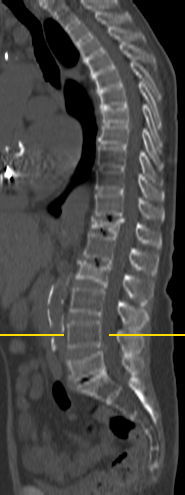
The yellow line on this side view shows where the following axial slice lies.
The line crosses the L4 vertebral body.
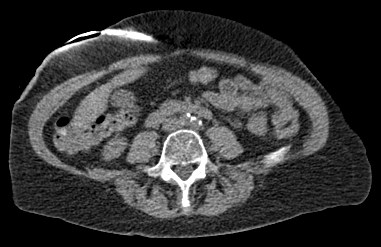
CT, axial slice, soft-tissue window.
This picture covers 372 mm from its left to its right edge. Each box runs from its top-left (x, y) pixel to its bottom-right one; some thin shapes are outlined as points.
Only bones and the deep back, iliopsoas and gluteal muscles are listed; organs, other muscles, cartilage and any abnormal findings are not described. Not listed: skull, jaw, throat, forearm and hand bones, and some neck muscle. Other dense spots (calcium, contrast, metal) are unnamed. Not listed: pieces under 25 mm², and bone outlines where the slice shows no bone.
Anatomy:
L4 vertebra: (147, 130) to (209, 206)
Left ilium: (261, 146) to (289, 165)
Left deep back muscles: (193, 172) to (252, 214)
Right deep back muscles: (116, 177) to (180, 216)
Left psoas: (209, 126) to (240, 157)
Right psoas: (127, 130) to (157, 162)